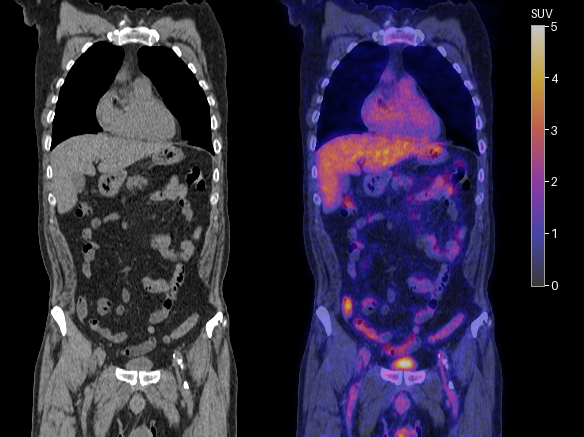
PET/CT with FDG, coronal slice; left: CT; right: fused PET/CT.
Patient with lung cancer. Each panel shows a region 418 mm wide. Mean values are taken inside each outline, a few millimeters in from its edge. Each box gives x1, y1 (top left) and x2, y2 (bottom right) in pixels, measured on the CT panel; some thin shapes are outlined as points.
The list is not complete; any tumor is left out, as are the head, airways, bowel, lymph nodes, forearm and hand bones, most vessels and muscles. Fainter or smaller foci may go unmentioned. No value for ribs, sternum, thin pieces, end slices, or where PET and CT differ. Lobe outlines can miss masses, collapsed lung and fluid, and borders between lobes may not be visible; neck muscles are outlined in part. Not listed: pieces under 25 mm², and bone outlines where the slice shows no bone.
The plane lies in the front part of the trunk.
Outlined structures:
Bladder: x1=126 y1=356 x2=151 y2=370; peak above the display maximum of SUV 5
Gallbladder: x1=72 y1=173 x2=84 y2=192; mean SUV 1.4
Liver: x1=51 y1=133 x2=166 y2=213; mean SUV 2.8
Lower lobe of the left lung: x1=189 y1=141 x2=212 y2=153
Lower lobe of the right lung: x1=51 y1=135 x2=70 y2=147 and x1=72 y1=131 x2=96 y2=134
Middle lobe of the right lung: x1=52 y1=90 x2=103 y2=138; mean SUV 0.5
Upper lobe of the left lung: x1=139 y1=47 x2=209 y2=140; mean SUV 0.4
Upper lobe of the right lung: x1=61 y1=43 x2=122 y2=91; mean SUV 0.6
Pancreas: x1=127 y1=174 x2=145 y2=188
Stomach with its contents: x1=98 y1=171 x2=126 y2=196 and x1=151 y1=144 x2=183 y2=164; mean SUV 1.6
Heart muscle: x1=135 y1=99 x2=176 y2=140; mean SUV 1.8
Right atrium: x1=95 y1=88 x2=118 y2=130; mean SUV 1.8
Left ventricle: x1=145 y1=105 x2=171 y2=136; mean SUV 2.0
Right ventricle: x1=111 y1=83 x2=153 y2=138; mean SUV 2.0
Aorta: x1=116 y1=71 x2=124 y2=80
Left external iliac or femoral artery: x1=174 y1=351 x2=182 y2=368
Left femoral artery: x1=183 y1=381 x2=188 y2=389
Right external iliac artery: x1=95 y1=347 x2=100 y2=353
Left external iliac or femoral vein: x1=172 y1=358 x2=181 y2=383
Right external iliac or femoral vein: x1=97 y1=351 x2=105 y2=367
Pulmonary artery: x1=134 y1=77 x2=149 y2=87
Left gluteus minimus: x1=213 y1=326 x2=217 y2=333
Left iliopsoas muscle: x1=188 y1=326 x2=208 y2=382; mean SUV 0.8
Right iliopsoas muscle: x1=64 y1=323 x2=93 y2=389; mean SUV 0.7
Left pubis: x1=139 y1=371 x2=159 y2=385; mean SUV 1.6
Left iliac bone: x1=207 y1=311 x2=221 y2=337; mean SUV 1.0
Right pubis: x1=115 y1=368 x2=136 y2=383; mean SUV 1.8
Right iliac bone: x1=51 y1=306 x2=64 y2=335; mean SUV 0.9
Sternum: x1=119 y1=26 x2=150 y2=44
Right ribs: x1=108 y1=34 x2=110 y2=37 and x1=83 y1=43 x2=92 y2=52 and x1=66 y1=60 x2=73 y2=70 and x1=57 y1=79 x2=63 y2=87 and x1=52 y1=98 x2=57 y2=102 and x1=48 y1=111 x2=53 y2=121 and x1=45 y1=137 x2=50 y2=149 and x1=46 y1=165 x2=51 y2=177 and x1=48 y1=193 x2=55 y2=203
Left ribs: x1=172 y1=47 x2=180 y2=55 and x1=188 y1=64 x2=194 y2=72 and x1=199 y1=81 x2=206 y2=89 and x1=207 y1=98 x2=213 y2=104 and x1=210 y1=116 x2=216 y2=128 and x1=213 y1=139 x2=220 y2=153 and x1=213 y1=169 x2=218 y2=181 and x1=210 y1=193 x2=217 y2=202
Further areas of uptake in the abdomen or pelvis: x1=81 y1=304 x2=83 y2=307; SUV up to 4.5 here.